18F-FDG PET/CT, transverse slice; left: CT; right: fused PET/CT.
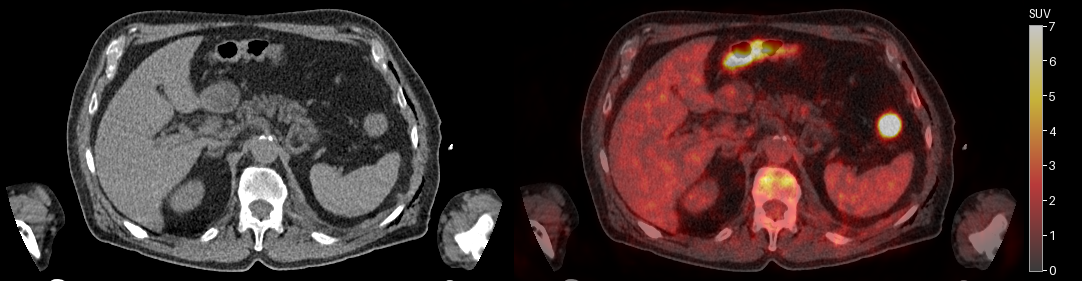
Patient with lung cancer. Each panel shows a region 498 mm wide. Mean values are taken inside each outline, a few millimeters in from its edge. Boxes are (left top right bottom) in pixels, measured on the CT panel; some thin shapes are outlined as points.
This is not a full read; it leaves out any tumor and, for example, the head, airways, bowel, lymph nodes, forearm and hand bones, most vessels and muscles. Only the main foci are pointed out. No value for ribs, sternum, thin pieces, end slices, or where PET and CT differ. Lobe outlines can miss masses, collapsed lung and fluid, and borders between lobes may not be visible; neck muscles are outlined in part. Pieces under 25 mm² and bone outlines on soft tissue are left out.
The slice passes through the abdomen.
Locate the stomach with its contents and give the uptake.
At (201 79 239 112) and (294 117 320 142); mean SUV 1.6.
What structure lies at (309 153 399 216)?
Spleen, mean SUV 2.2.
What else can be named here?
Right humerus: (16 220 39 257); mean SUV 0.8
Right adrenal: (204 148 223 158)
Vertebrae (parts of two levels): (238 168 287 232) and (246 216 276 250); mean SUV 3.6
Aorta: (251 136 277 162); mean SUV 1.7
Left humerus: (456 214 493 252)
Left ribs: (398 88 405 107) and (412 128 416 147) and (380 207 402 226) and (312 233 333 243)
Right paraspinal muscles: (186 230 250 259); mean SUV 1.1
Pancreas: (238 94 310 122); mean SUV 1.1
Right ribs: (106 67 114 76) and (89 93 96 113) and (86 151 94 172) and (124 221 146 236) and (203 228 217 239)
Left paraspinal muscles: (266 227 327 258); mean SUV 1.1
Right kidney: (171 180 202 212); mean SUV 1.9
IVC: (206 139 230 149)
Portal or splenic vein: (157 123 194 144)
Liver: (95 36 222 232); mean SUV 2.0
Further areas of uptake in the abdomen or pelvis: (209 40 269 68) and (364 113 386 137); highest among them: peak above the display maximum of SUV 7.